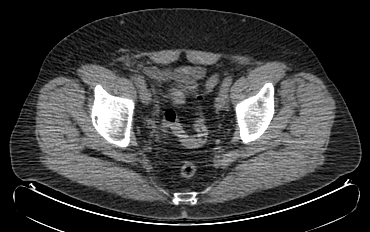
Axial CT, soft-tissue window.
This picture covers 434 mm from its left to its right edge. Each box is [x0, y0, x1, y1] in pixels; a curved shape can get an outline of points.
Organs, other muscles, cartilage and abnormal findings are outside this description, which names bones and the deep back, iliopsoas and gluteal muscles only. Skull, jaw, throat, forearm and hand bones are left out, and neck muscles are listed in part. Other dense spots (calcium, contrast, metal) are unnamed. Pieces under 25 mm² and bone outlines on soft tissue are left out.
The slice passes through the pelvis.
Structures:
Left iliac bone: [236, 84, 273, 142]
Right iliac bone and acetabulum: [92, 86, 133, 146]
Sacrum: [173, 193, 195, 203]
Left gluteus maximus: [209, 148, 320, 201]
Right gluteus maximus: [42, 142, 159, 200]
Left gluteus medius: [266, 82, 330, 149]
Right gluteus medius: [37, 91, 81, 150]
Left gluteus minimus: [267, 82, 295, 137]
Right gluteus minimus: outline 74,89 79,92 92,125 102,137 101,142 88,136 71,115 69,104
Left iliopsoas muscle: [230, 63, 281, 101]
Right iliopsoas muscle: [84, 67, 134, 98]